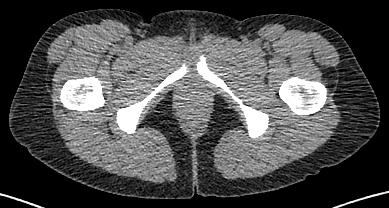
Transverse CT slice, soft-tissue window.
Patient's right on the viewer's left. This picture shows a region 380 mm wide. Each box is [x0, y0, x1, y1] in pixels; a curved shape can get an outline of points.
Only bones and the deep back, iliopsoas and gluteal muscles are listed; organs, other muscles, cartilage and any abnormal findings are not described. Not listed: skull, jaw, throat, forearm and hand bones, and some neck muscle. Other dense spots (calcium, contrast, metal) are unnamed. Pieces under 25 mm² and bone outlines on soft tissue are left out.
Pelvis.
[{"structure": "left ischium and pubic bone", "location": "outline 201,55 207,67 242,104 267,115 263,134 250,137 241,108 199,74 196,64"}, {"structure": "right inferior pubic (ischiopubic) ramus and ischium", "location": "outline 182,65 186,65 186,72 144,105 133,132 128,134 121,129 117,124 117,111 143,101"}, {"structure": "left femur", "location": "[279, 77, 325, 114]"}, {"structure": "right femur", "location": "[60, 77, 104, 111]"}, {"structure": "left gluteus maximus", "location": "[217, 111, 335, 177]"}, {"structure": "right gluteus maximus", "location": "[57, 115, 172, 180]"}, {"structure": "left iliopsoas", "location": "[270, 59, 287, 78]"}, {"structure": "right iliopsoas", "location": "[100, 65, 107, 75]"}]